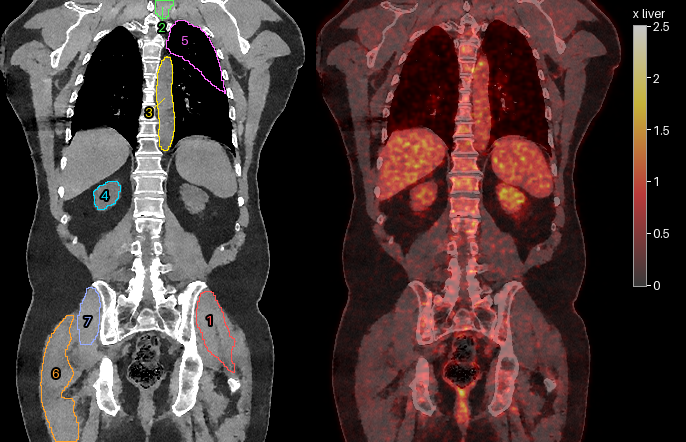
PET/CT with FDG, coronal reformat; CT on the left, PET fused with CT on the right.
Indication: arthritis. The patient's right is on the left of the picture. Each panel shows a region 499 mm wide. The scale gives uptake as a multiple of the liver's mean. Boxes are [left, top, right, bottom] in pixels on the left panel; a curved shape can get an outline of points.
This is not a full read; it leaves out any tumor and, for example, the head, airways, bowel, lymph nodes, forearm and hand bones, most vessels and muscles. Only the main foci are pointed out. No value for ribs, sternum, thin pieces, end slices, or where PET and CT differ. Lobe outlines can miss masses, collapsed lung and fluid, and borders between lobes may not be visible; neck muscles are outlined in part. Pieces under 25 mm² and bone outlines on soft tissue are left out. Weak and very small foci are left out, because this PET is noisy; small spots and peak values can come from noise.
The plane lies in the back part of the trunk.
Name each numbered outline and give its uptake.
1: left gluteus medius, mean uptake 0.3 times the liver's
2: left deep back muscles, mean uptake 0.4 times the liver's
3: aorta, mean uptake 0.9 times the liver's
4: right kidney
5: left upper lobe, mean uptake 0.3 times the liver's
6: right gluteus maximus, mean uptake 0.2 times the liver's
7: right gluteus medius, mean uptake 0.2 times the liver's
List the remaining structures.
Left kidney: [180, 182, 207, 210]; mean uptake 1.3 times the liver's
Liver: [63, 127, 128, 199]; mean uptake on this slice 1.0 times the whole liver's mean
Left lower lobe: [171, 54, 234, 150]; mean uptake 0.3 times the liver's
Right lower lobe: [71, 56, 141, 148]; mean uptake 0.3 times the liver's
Right upper lobe: [84, 25, 139, 83]; mean uptake 0.3 times the liver's
Spleen: [175, 136, 237, 196]; mean uptake 0.9 times the liver's
Right deep back muscles: [127, 0, 146, 20]; mean uptake 0.4 times the liver's
Left gluteus maximus: [218, 390, 248, 441] and [232, 340, 249, 384]; mean uptake 0.2 times the liver's
Left gluteus minimus: [204, 352, 212, 362]
Left psoas: [164, 209, 181, 257]; mean uptake 0.3 times the liver's
Right psoas: [115, 209, 131, 242]; mean uptake 0.2 times the liver's
Left hip bone: [172, 280, 206, 415]; mean uptake 0.5 times the liver's
Right ilium: [93, 280, 116, 344]; mean uptake 0.6 times the liver's
Right hip bone: [93, 357, 118, 415]; mean uptake 0.5 times the liver's
Sacrum: [114, 293, 181, 339]; mean uptake 0.5 times the liver's
Left femur: [229, 377, 238, 390]
Left scapula: outline 201,0 228,0 226,0 224,2 224,6 225,7 225,8 227,10 228,10 228,11 229,12 230,12 230,13 233,16 234,16 234,18 235,19 235,23 236,24 237,24 237,28 238,29 239,34 240,35 242,35 243,38 244,39 245,39 248,42 248,43 249,44 248,49 246,51 246,53 243,53 243,51 242,50 241,50 241,47 240,46 239,41 238,40 238,29 237,28 236,28 236,24 235,23 235,22 231,18 231,16 230,15 229,15 229,12 228,11 225,11 224,10 224,9 223,8 222,8 222,6 220,4 217,3 217,2 214,0; mean uptake 0.5 times the liver's
Right scapula: outline 65,1 74,1 85,9 93,9 99,6 95,10 87,11 80,17 78,23 71,27 57,59 57,64 52,66 51,51 63,44 68,27 79,18 79,12 66,5; mean uptake 0.4 times the liver's
Vertebrae (parts of 17 levels): [147, 0, 153, 8] and [144, 12, 160, 23] and [132, 20, 148, 31] and outline 155,24 164,25 159,31 159,34 162,39 144,39 144,36 151,39 157,34 154,25 and [142, 41, 160, 58] and [142, 59, 158, 74] and [144, 76, 155, 89] and [142, 91, 153, 103] and [140, 106, 155, 119] and [138, 121, 155, 135] and [135, 137, 160, 154] and [133, 156, 165, 173] and [133, 175, 164, 191] and [133, 196, 163, 215] and [135, 219, 162, 236] and [130, 241, 139, 252] and [154, 241, 162, 252] and [131, 257, 143, 285] and [149, 257, 171, 284] and [126, 278, 142, 296] and [151, 278, 174, 295]; mean uptake 0.9 times the liver's
Right ribs: [124, 24, 134, 30] and [94, 31, 107, 39] and [138, 39, 141, 46] and [82, 54, 89, 64] and [75, 74, 81, 84] and [69, 92, 76, 101] and [66, 107, 72, 116] and [65, 129, 70, 141] and [61, 157, 64, 169] and [58, 187, 62, 198] and [61, 215, 67, 224] and [72, 237, 76, 242]
Left ribs: [165, 24, 170, 30] and [202, 27, 213, 35] and [216, 49, 222, 58] and [222, 70, 227, 79] and [227, 89, 231, 98] and [229, 107, 234, 119] and [232, 134, 236, 146] and [235, 165, 240, 175] and [238, 197, 243, 205] and [235, 223, 238, 230] and [221, 247, 223, 250]